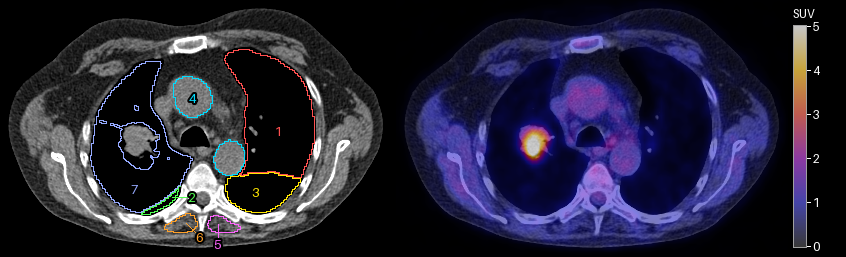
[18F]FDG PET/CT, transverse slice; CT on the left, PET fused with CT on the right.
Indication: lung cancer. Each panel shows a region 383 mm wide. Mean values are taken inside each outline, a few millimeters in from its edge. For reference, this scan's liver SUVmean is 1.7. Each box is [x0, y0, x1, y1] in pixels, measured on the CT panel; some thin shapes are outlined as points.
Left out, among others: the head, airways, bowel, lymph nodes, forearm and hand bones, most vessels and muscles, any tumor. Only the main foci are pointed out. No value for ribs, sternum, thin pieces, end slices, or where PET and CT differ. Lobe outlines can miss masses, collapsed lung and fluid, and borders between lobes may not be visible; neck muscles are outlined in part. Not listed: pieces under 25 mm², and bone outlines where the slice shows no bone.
Chest.
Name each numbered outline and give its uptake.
1: left upper lobe, SUVmean 0.3, well below the liver
2: right lower lobe
3: left lower lobe, SUVmean 0.5, well below the liver
4: aorta, SUVmean 1.5, similar to the liver
5: left deep back muscles, SUVmean 0.7
6: right deep back muscles, SUVmean 0.8
7: right upper lobe, SUVmean 0.4, well below the liver
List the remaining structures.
Left scapula: outline 342,140 347,140 349,143 337,156 331,181 311,202 298,210 302,203 309,201 328,181 334,165 337,144
Right scapula: outline 52,153 63,156 66,176 72,190 92,212 109,218 109,222 84,211 86,208 69,190 65,182 63,166 52,158
Sternum: [172, 36, 207, 52]
Vertebrae (parts of two levels): [187, 164, 217, 186] and outline 191,190 198,190 192,195 192,202 200,209 196,211 188,208 174,219 165,222 165,216 169,215 173,210 185,206 188,193 and outline 207,190 214,190 215,200 225,209 235,213 238,216 238,220 231,220 214,208 204,209 211,199 and [198, 215, 206, 232]
Right ribs: [84, 123, 89, 142] and [81, 153, 87, 166] and [88, 178, 98, 197] and outline 183,185 187,191 185,200 164,218 154,222 130,223 119,215 124,213 150,216 161,212 176,201
Left ribs: [307, 78, 320, 105] and [313, 139, 320, 160] and [299, 175, 311, 195] and outline 221,186 227,201 245,213 284,214 274,222 248,222 220,203 217,192
Focal uptake in the right lung field, in or next to the right upper lobe, at [126, 129, 151, 159]: peak above SUV 5, the top of the scale.